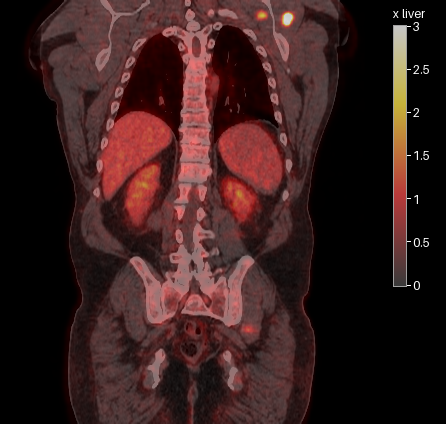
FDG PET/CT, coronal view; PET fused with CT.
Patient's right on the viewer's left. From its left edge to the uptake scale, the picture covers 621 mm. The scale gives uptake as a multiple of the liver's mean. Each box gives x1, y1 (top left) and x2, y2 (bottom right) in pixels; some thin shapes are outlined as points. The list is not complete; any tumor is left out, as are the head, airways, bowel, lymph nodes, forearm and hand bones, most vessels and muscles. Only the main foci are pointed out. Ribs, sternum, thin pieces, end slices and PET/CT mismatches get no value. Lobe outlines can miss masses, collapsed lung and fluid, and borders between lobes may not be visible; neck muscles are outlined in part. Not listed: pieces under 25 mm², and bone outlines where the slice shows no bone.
The plane lies in the back part of the trunk.
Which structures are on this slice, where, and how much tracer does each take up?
[{"structure": "left kidney", "location": "x1=226 y1=182 x2=251 y2=213", "uptake": "mean uptake 1.2 times the liver's"}, {"structure": "right kidney", "location": "x1=126 y1=165 x2=158 y2=222", "uptake": "mean uptake 1.2 times the liver's"}, {"structure": "liver", "location": "x1=103 y1=113 x2=172 y2=200", "uptake": "here 1.0 times the whole liver's mean"}, {"structure": "left lower lobe", "location": "x1=212 y1=26 x2=276 y2=140", "uptake": "mean uptake 0.2 times the liver's"}, {"structure": "right lower lobe", "location": "x1=116 y1=56 x2=182 y2=138", "uptake": "mean uptake 0.3 times the liver's"}, {"structure": "right upper lobe", "location": "x1=133 y1=36 x2=178 y2=70", "uptake": "mean uptake 0.3 times the liver's"}, {"structure": "spleen", "location": "x1=219 y1=124 x2=280 y2=194", "uptake": "mean uptake 0.8 times the liver's"}, {"structure": "aorta", "location": "x1=210 y1=75 x2=219 y2=93"}, {"structure": "left deep back muscles", "location": "x1=193 y1=0 x2=212 y2=22", "uptake": "mean uptake 0.4 times the liver's"}, {"structure": "right deep back muscles", "location": "x1=165 y1=0 x2=184 y2=25", "uptake": "mean uptake 0.3 times the liver's"}, {"structure": "left gluteus maximus", "location": "x1=236 y1=315 x2=293 y2=423", "uptake": "mean uptake 0.2 times the liver's"}, {"structure": "right gluteus maximus", "location": "x1=94 y1=315 x2=149 y2=423", "uptake": "mean uptake 0.2 times the liver's"}, {"structure": "left gluteus medius", "location": "x1=244 y1=266 x2=274 y2=337", "uptake": "mean uptake 0.3 times the liver's"}, {"structure": "right gluteus medius", "location": "x1=108 y1=265 x2=143 y2=320", "uptake": "mean uptake 0.2 times the liver's"}, {"structure": "left psoas", "location": "x1=210 y1=197 x2=216 y2=200"}, {"structure": "right psoas", "location": "x1=162 y1=186 x2=175 y2=249", "uptake": "mean uptake 0.4 times the liver's"}, {"structure": "left ilium", "location": "x1=226 y1=255 x2=254 y2=324", "uptake": "mean uptake 0.6 times the liver's"}, {"structure": "left hip bone", "location": "x1=223 y1=349 x2=237 y2=389"}, {"structure": "right ilium", "location": "x1=129 y1=257 x2=161 y2=322", "uptake": "mean uptake 0.5 times the liver's"}, {"structure": "right hip bone", "location": "x1=148 y1=347 x2=164 y2=387", "uptake": "mean uptake 0.4 times the liver's"}, {"structure": "sacrum", "location": "x1=183 y1=278 x2=228 y2=322 and x1=160 y1=281 x2=187 y2=320", "uptake": "mean uptake 0.6 times the liver's"}, {"structure": "left scapula", "location": "outline 244,0 270,0 270,7 272,11 272,16 273,17 273,22 274,23 274,29 276,32 278,32 279,34 281,34 281,35 283,36 283,37 285,39 288,45 288,53 287,54 287,57 285,61 285,60 283,59 281,55 281,53 279,50 279,47 273,35 273,19 270,14 270,11 267,7 266,4 265,3 263,3 262,1 244,1", "uptake": "mean uptake 0.4 times the liver's"}, {"structure": "right scapula", "location": "outline 100,0 107,0 110,7 115,11 136,11 146,2 150,3 134,14 121,14 114,21 109,34 110,52 108,59 103,67 98,70 96,65 97,54 109,46 109,28 112,20 108,9 103,7", "uptake": "mean uptake 0.3 times the liver's"}, {"structure": "vertebrae (parts of 18 levels)", "location": "x1=185 y1=0 x2=190 y2=5 and x1=185 y1=9 x2=194 y2=20 and x1=207 y1=9 x2=213 y2=16 and x1=186 y1=21 x2=200 y2=31 and x1=196 y1=24 x2=211 y2=40 and x1=173 y1=26 x2=193 y2=42 and x1=200 y1=39 x2=206 y2=57 and x1=185 y1=41 x2=193 y2=57 and x1=186 y1=58 x2=205 y2=72 and x1=184 y1=73 x2=205 y2=85 and x1=184 y1=86 x2=204 y2=98 and x1=181 y1=99 x2=207 y2=112 and x1=182 y1=113 x2=208 y2=127 and x1=181 y1=128 x2=210 y2=143 and x1=180 y1=144 x2=208 y2=162 and x1=179 y1=163 x2=208 y2=181 and x1=176 y1=184 x2=192 y2=202 and x1=197 y1=186 x2=206 y2=202 and x1=176 y1=206 x2=184 y2=219 and x1=197 y1=208 x2=203 y2=220 and x1=193 y1=225 x2=213 y2=243 and x1=175 y1=231 x2=182 y2=243 and outline 197,244 201,244 202,249 205,251 217,250 217,254 205,256 202,259 201,273 198,273 197,263 193,260 193,253 197,252 and x1=171 y1=246 x2=190 y2=273 and outline 205,263 209,266 209,271 212,274 216,268 220,268 221,271 215,275 209,275 208,280 204,284 201,284 194,272 195,270 197,275 201,276 and x1=166 y1=265 x2=192 y2=284", "uptake": "mean uptake 0.7 times the liver's"}, {"structure": "right ribs", "location": "x1=150 y1=23 x2=155 y2=25 and x1=163 y1=28 x2=173 y2=37 and x1=132 y1=39 x2=144 y2=52 and x1=179 y1=43 x2=184 y2=50 and x1=183 y1=54 x2=187 y2=63 and x1=126 y1=58 x2=133 y2=67 and x1=121 y1=73 x2=128 y2=82 and x1=115 y1=88 x2=122 y2=97 and x1=111 y1=101 x2=118 y2=113 and x1=107 y1=120 x2=113 y2=130 and x1=101 y1=139 x2=106 y2=149 and x1=97 y1=161 x2=101 y2=172 and x1=94 y1=189 x2=98 y2=196"}, {"structure": "left ribs", "location": "x1=218 y1=9 x2=237 y2=18 and x1=213 y1=23 x2=220 y2=29 and x1=244 y1=30 x2=255 y2=40 and x1=208 y1=39 x2=214 y2=48 and x1=256 y1=47 x2=266 y2=57 and x1=263 y1=64 x2=271 y2=72 and x1=268 y1=79 x2=274 y2=87 and x1=271 y1=94 x2=278 y2=104 and x1=274 y1=113 x2=281 y2=123 and x1=281 y1=133 x2=285 y2=145 and x1=286 y1=159 x2=291 y2=172 and x1=283 y1=191 x2=288 y2=200"}]
Focal uptake at the level of the lower neck or upper chest, 15 cm left of the midline, at x1=282 y1=11 x2=293 y2=25: peak over 3 x liver, where the scale ends. A focus of increased uptake lies at the level of the lower neck or upper chest, 11 cm left of the midline, at x1=257 y1=11 x2=266 y2=18; peak uptake 2.2 times the liver's mean.